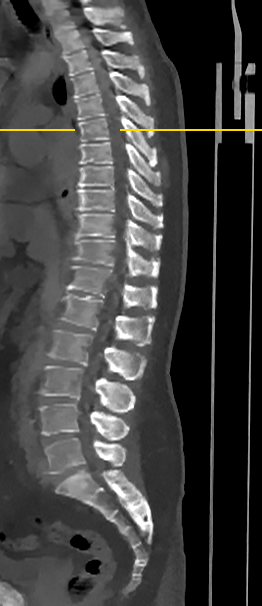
The yellow line on this side view shows where the following axial slice lies.
The slice is at T6.
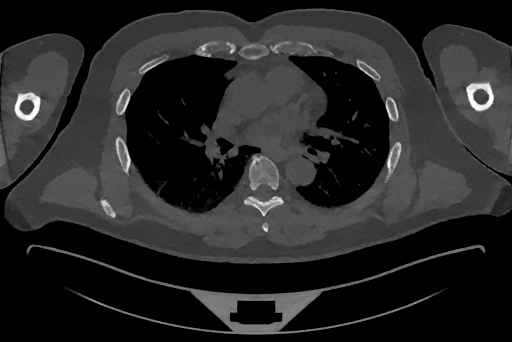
CT, axial slice, bone window.
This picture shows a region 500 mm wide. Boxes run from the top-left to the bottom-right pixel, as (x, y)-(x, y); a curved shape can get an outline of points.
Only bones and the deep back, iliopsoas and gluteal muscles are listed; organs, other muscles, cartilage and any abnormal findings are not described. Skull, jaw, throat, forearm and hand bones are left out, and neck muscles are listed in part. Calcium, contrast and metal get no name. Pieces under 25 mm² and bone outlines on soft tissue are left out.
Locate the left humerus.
At (467, 80)-(495, 112).
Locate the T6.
At (249, 157)-(280, 188) and (245, 197)-(283, 216).
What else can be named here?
Right humerus: (14, 91)-(40, 121)
Right rib 6: (115, 137)-(130, 174)
Left rib 5: (386, 98)-(397, 120)
Right rib 4: (138, 55)-(168, 73)
Left rib 4: (357, 60)-(379, 80)
Right scapula: (103, 202)-(111, 213)
Part of T5: (262, 223)-(268, 231)
Left rib 6: (385, 143)-(400, 182)
Sternum: (239, 43)-(268, 59)
Left paraspinal muscles: (269, 208)-(310, 236)
Right rib 5: (115, 89)-(130, 114)
Right paraspinal muscles: (220, 208)-(259, 234)